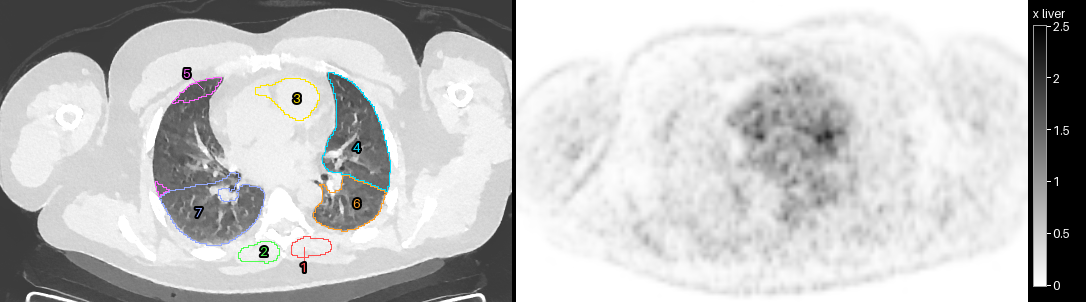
FDG PET/CT, axial slice (lung window); left: CT; right: PET, darker meaning more uptake.
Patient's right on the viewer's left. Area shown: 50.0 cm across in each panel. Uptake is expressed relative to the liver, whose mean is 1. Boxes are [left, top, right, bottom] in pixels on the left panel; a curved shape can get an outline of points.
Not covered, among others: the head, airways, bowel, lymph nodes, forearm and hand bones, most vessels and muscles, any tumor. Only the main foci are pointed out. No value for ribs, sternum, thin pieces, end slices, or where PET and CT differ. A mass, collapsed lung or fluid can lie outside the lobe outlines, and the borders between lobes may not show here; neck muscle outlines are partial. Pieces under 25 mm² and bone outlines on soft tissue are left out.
Thoracic level.
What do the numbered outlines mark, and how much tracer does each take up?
1: left deep back muscles, mean uptake 0.3 times the liver's
2: right deep back muscles, mean uptake 0.3 times the liver's
3: right ventricle, mean uptake 0.8 times the liver's
4: left upper lobe, mean uptake 0.3 times the liver's
5: right upper lobe
6: left lower lobe, mean uptake 0.3 times the liver's
7: right lower lobe, mean uptake 0.3 times the liver's
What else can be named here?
Right middle lobe: [153, 95, 229, 189]; mean uptake 0.3 times the liver's
Myocardium: [304, 118, 327, 135]; peak uptake 2.0 times the liver's mean
Left atrium: [244, 141, 302, 180]; mean uptake 0.9 times the liver's
Right atrium: [223, 91, 253, 143]; mean uptake 1.0 times the liver's
Aorta: [249, 106, 283, 136] and [298, 183, 321, 206]; mean uptake 0.9 times the liver's
Left humerus: [448, 81, 473, 105]; mean uptake 0.3 times the liver's
Right humerus: [55, 104, 82, 128]; mean uptake 0.3 times the liver's
Left scapula: outline 428,198 435,200 435,209 429,220 420,227 409,246 404,246 405,241 418,228 425,201
Right scapula: outline 120,216 125,218 135,237 154,255 152,260 147,258 134,243 126,239 118,223
Sternum: [250, 54, 278, 70]
Vertebrae (parts of two levels): [265, 190, 298, 223] and [292, 227, 300, 232] and [269, 229, 277, 234] and [265, 230, 303, 249]; mean uptake 0.8 times the liver's
Right ribs: [146, 108, 162, 149] and [149, 191, 165, 224] and [254, 223, 267, 237] and [191, 248, 223, 260]
Left ribs: [317, 61, 347, 75] and [385, 128, 397, 166] and [386, 188, 397, 210] and [298, 213, 314, 232] and [352, 228, 377, 241]